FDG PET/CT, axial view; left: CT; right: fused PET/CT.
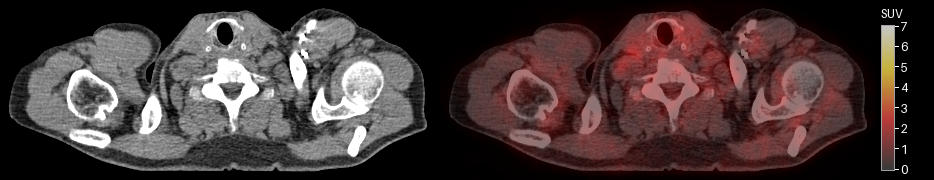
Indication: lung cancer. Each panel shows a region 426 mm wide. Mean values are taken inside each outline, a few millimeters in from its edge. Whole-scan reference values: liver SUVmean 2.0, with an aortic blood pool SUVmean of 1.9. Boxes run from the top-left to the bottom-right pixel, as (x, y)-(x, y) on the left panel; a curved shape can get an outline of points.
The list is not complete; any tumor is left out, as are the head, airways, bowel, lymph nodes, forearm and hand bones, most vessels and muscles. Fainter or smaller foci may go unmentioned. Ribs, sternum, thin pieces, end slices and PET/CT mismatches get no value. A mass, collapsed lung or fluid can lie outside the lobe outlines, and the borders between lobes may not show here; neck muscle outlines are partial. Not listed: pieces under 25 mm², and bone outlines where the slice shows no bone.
Lower neck.
Left deep back muscles (part), (240, 100)-(265, 131), SUVmean 0.9. The right deep back muscles (part) are at (193, 101)-(224, 133), SUVmean 0.8. Left clavicle, (291, 53)-(305, 91) and (306, 19)-(317, 32) and (301, 50)-(305, 57), SUVmean 1.0. Right clavicle, (138, 97)-(160, 134), SUVmean 0.8. Left humerus (341, 60)-(383, 107): SUVmean 0.5. Right humerus, (67, 69)-(116, 122), SUVmean 0.7. The left scapula is at (312, 87)-(368, 122) and (348, 126)-(366, 155), SUVmean 0.9. Right scapula, (71, 127)-(109, 146), SUVmean 0.6. Vertebrae (parts of two levels), outline (219, 61) (223, 65) (238, 63) (251, 74) (267, 77) (257, 82) (250, 75) (258, 91) (241, 101) (232, 122) (225, 103) (206, 96) (203, 91) (203, 86) (214, 84) (213, 77) (205, 80) (196, 77) (215, 74) and (191, 88)-(204, 99) and (263, 89)-(272, 96), SUVmean 1.2.